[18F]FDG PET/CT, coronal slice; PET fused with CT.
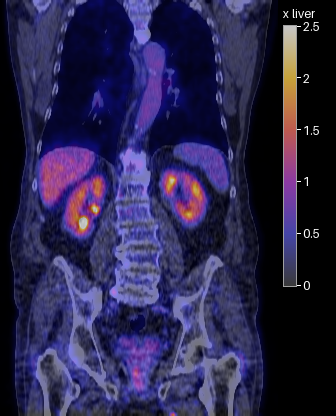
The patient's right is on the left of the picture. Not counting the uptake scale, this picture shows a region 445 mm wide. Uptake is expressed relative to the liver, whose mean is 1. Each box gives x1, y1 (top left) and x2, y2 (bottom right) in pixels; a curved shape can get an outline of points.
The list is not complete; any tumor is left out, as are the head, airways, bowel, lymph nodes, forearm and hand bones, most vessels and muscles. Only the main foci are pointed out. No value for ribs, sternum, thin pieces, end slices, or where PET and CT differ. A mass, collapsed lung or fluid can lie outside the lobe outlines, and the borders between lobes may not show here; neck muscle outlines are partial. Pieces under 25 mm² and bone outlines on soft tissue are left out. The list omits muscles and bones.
The plane lies in the back part of the trunk.
| Structure | Location | Uptake |
|---|---|---|
| left kidney | x1=159 y1=169 x2=206 y2=227 | mean uptake 1.2 times the liver's |
| right kidney | x1=62 y1=178 x2=105 y2=240 | mean uptake 1.4 times the liver's |
| liver | x1=39 y1=147 x2=94 y2=209 | here 1.1 times the whole liver's mean |
| left lower lobe | x1=150 y1=69 x2=227 y2=152 | mean uptake 0.2 times the liver's |
| right lower lobe | x1=40 y1=59 x2=132 y2=162 | mean uptake 0.2 times the liver's |
| left upper lobe | x1=151 y1=0 x2=213 y2=71 | mean uptake 0.2 times the liver's |
| right upper lobe | x1=59 y1=0 x2=132 y2=74 | mean uptake 0.2 times the liver's |
| spleen | x1=173 y1=141 x2=228 y2=193 | mean uptake 0.6 times the liver's |
| aorta | x1=134 y1=41 x2=165 y2=137 | mean uptake 0.7 times the liver's |
Increased uptake in or close to the left kidney lies at x1=169 y1=178 x2=174 y2=184, x1=187 y1=213 x2=190 y2=215 and x1=195 y1=185 x2=197 y2=193; brightest of these: peak uptake 2.4 times the liver's mean. Increased uptake in or close to the right kidney lies at x1=79 y1=216 x2=87 y2=227 and x1=91 y1=206 x2=97 y2=212; highest among them: peak over 2.5 x liver, where the scale ends.